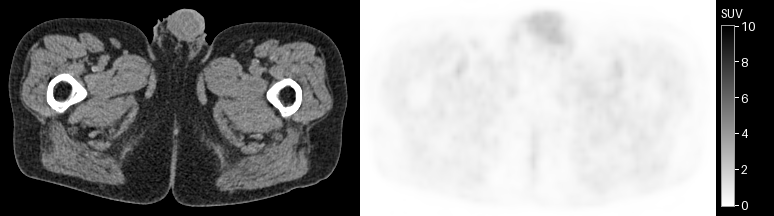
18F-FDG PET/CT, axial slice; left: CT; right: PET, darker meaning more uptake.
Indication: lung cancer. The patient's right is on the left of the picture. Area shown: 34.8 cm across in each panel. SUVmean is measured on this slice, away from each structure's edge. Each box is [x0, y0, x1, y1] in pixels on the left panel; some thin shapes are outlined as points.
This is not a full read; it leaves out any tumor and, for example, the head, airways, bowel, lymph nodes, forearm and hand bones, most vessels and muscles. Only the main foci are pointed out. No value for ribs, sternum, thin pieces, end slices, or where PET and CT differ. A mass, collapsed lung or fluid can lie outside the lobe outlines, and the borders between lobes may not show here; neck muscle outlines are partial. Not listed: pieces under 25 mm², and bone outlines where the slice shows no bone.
Level of the upper thighs, below the pelvic bones.
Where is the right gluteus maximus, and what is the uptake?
At [44, 127, 118, 181]; SUVmean 0.6.
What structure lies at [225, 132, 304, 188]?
Left gluteus maximus, SUVmean 0.7.
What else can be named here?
Right femur: [47, 73, 87, 112]; SUVmean 0.4
Left femur: [266, 78, 301, 116]; SUVmean 0.5